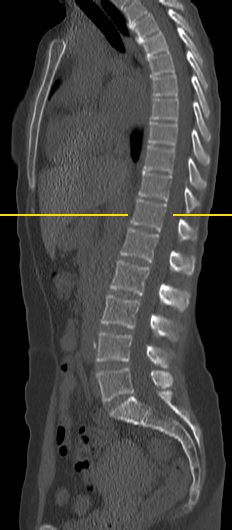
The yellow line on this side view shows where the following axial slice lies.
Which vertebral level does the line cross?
Level: T12.
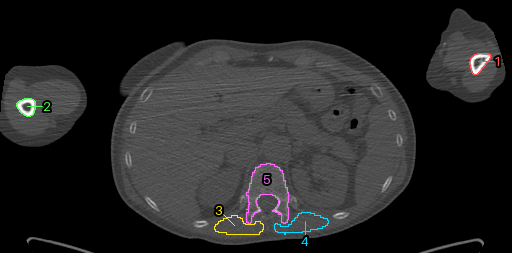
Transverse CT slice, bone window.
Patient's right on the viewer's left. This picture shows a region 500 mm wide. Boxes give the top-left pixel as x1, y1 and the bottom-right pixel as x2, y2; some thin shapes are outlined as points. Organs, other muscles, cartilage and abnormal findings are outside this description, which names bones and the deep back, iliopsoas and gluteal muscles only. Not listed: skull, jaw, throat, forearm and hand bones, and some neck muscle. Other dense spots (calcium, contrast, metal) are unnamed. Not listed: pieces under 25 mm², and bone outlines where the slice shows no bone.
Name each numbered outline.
1: left humerus
2: right humerus
3: right paraspinal muscles
4: left paraspinal muscles
5: T12
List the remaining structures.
Left rib 7: x1=371 y1=84 x2=382 y2=97
Left rib 8: x1=389 y1=110 x2=396 y2=119
Left rib 9: x1=397 y1=135 x2=402 y2=145
Left rib 10: x1=381 y1=176 x2=391 y2=191
Left rib 11: x1=334 y1=212 x2=348 y2=219
Left rib 12: x1=290 y1=197 x2=296 y2=206
Right rib 7: x1=140 y1=89 x2=151 y2=102
Right rib 8: x1=131 y1=121 x2=136 y2=132
Right rib 9: x1=126 y1=152 x2=131 y2=166
Right rib 10: x1=144 y1=196 x2=159 y2=211
Right rib 11: x1=194 y1=221 x2=208 y2=226
Right rib 12: x1=240 y1=195 x2=246 y2=205